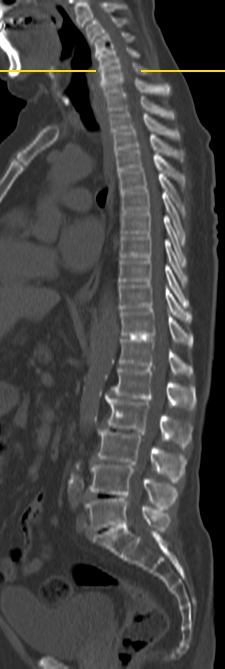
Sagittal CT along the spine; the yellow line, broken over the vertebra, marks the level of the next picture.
Level: C6.
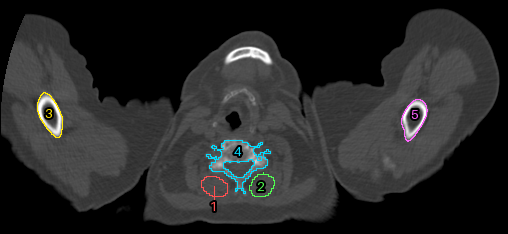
Transverse CT slice, bone window.
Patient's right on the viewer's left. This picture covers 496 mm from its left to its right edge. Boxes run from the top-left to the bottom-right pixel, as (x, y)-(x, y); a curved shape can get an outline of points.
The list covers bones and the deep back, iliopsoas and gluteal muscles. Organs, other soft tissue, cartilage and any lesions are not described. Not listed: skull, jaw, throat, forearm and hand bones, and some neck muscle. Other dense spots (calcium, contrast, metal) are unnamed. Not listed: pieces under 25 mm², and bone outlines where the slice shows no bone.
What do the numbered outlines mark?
1: right deep back muscles (part)
2: left deep back muscles (part)
3: right humerus
4: C6 vertebra
5: left humerus
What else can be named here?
Left scapula: (383, 157)-(394, 169)